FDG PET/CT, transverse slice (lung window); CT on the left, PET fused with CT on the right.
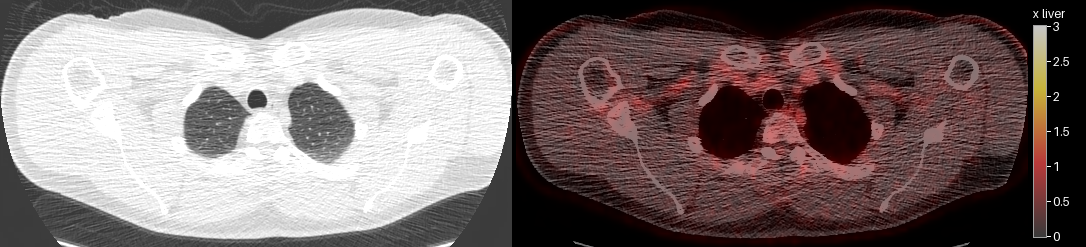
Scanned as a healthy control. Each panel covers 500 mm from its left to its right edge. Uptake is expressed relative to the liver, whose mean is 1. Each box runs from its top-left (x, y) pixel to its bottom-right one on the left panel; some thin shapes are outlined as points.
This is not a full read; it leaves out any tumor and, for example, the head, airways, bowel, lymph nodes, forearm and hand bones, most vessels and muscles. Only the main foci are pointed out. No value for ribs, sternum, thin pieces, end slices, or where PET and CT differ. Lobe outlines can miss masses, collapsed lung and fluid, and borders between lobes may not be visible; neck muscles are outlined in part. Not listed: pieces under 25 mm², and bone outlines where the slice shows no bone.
The slice passes through the thoracic inlet.
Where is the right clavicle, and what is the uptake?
At (204, 45) to (244, 68); mean uptake 0.3 times the liver's.
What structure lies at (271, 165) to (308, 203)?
Left deep back muscles, mean uptake 0.4 times the liver's.
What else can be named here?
Left upper lobe: (290, 84) to (350, 157); mean uptake 0.2 times the liver's
Left scapula: outline (427, 119) (430, 122) (426, 129) (426, 139) (410, 147) (400, 174) (391, 186) (380, 192) (401, 169) (409, 130) and (364, 196) to (375, 210); mean uptake 0.3 times the liver's
Right upper lobe: (186, 87) to (248, 154); mean uptake 0.2 times the liver's
Left clavicle: (273, 42) to (312, 66); mean uptake 0.3 times the liver's
Left ribs: (317, 76) to (339, 94) and (355, 122) to (367, 138) and outline (289, 144) (319, 164) (328, 167) (356, 165) (356, 169) (347, 177) (328, 178) (305, 168) (290, 152)
Right humerus: (62, 57) to (106, 109); mean uptake 0.3 times the liver's
Right deep back muscles: (226, 164) to (262, 203); mean uptake 0.4 times the liver's
Right scapula: outline (107, 101) (113, 105) (121, 130) (126, 161) (147, 189) (131, 175) (118, 143) (104, 136) (91, 120) (92, 111) and (154, 194) to (166, 213); mean uptake 0.4 times the liver's
Right ribs: (183, 84) to (200, 104) and (172, 136) to (185, 152) and (206, 160) to (230, 174)
Left humerus: (427, 55) to (462, 90); mean uptake 0.2 times the liver's
Vertebrae (parts of two levels): (248, 115) to (285, 143) and (246, 147) to (260, 157) and (275, 147) to (302, 171) and (231, 158) to (250, 172); mean uptake 0.6 times the liver's